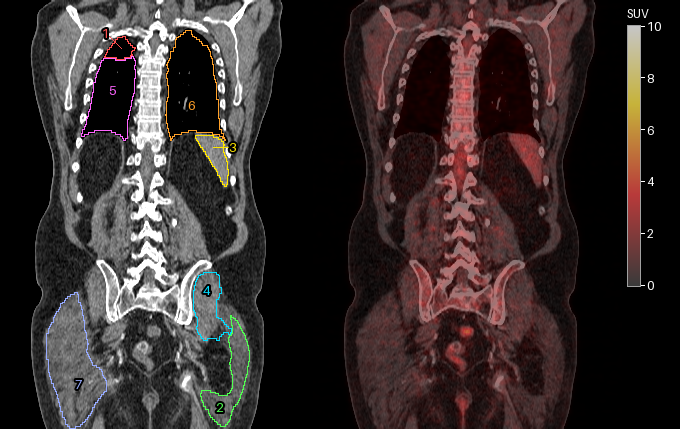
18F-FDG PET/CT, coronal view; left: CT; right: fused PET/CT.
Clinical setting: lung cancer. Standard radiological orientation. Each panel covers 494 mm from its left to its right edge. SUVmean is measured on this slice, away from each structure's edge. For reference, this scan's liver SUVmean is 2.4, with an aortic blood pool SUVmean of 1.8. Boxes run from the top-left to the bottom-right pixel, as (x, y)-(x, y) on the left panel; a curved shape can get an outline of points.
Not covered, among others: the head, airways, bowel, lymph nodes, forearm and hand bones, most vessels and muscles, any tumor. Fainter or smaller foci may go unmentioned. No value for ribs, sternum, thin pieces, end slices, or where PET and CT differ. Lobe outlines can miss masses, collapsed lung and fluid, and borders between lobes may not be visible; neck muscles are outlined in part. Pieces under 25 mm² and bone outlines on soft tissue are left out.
The plane lies in the back part of the trunk.
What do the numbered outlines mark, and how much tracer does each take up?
1: right upper lobe, SUVmean about 0.5, well below the liver
2: left gluteus maximus, SUVmean about 0.7
3: spleen, SUVmean about 2.3, similar to the liver
4: left gluteus medius, SUVmean about 0.9
5: right lower lobe, SUVmean about 0.5, well below the liver
6: left lower lobe, SUVmean about 0.6, well below the liver
7: right gluteus maximus, SUVmean about 0.7
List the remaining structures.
Left upper lobe: (192, 32)-(207, 44)
Left deep back muscles: (161, 0)-(179, 25) and (162, 227)-(176, 254); SUVmean about 1.0
Right deep back muscles: (107, 202)-(136, 269) and (134, 4)-(153, 27); SUVmean about 1.0
Right gluteus medius: (84, 266)-(105, 310); SUVmean about 1.0
Left ilium: outline (198, 260) (208, 260) (211, 265) (197, 274) (192, 281) (190, 287) (190, 321) (188, 323) (178, 323) (176, 320) (180, 312) (181, 283); SUVmean about 1.8
Left ischium: (181, 375)-(190, 391)
Left hip bone: (176, 352)-(179, 361)
Right ilium: (96, 259)-(119, 321); SUVmean about 2.0
Right ischium: (114, 378)-(117, 381)
Sacrum: (117, 274)-(179, 319); SUVmean about 1.6
Left scapula: outline (242, 0) (253, 1) (246, 4) (239, 20) (233, 26) (237, 49) (237, 78) (241, 88) (240, 100) (238, 104) (234, 104) (237, 79) (233, 34) (223, 21) (217, 21) (213, 25) (210, 21) (203, 19) (204, 17) (210, 17) (219, 21) (229, 21) (242, 5); SUVmean about 1.4
Right scapula: outline (67, 6) (74, 7) (78, 20) (86, 28) (99, 30) (102, 26) (111, 24) (110, 27) (104, 27) (100, 31) (87, 29) (82, 34) (75, 52) (74, 63) (70, 69) (70, 108) (68, 110) (65, 108) (65, 92) (73, 54) (81, 32) (76, 22) (68, 14); SUVmean about 1.4
Vertebrae (parts of 17 levels): (156, 0)-(162, 3) and (154, 11)-(158, 18) and (172, 19)-(179, 27) and (149, 21)-(166, 31) and (136, 28)-(151, 38) and (159, 32)-(167, 40) and (142, 41)-(162, 59) and (140, 60)-(160, 74) and (139, 75)-(160, 89) and (139, 88)-(160, 102) and (137, 103)-(160, 117) and (137, 120)-(162, 136) and (136, 135)-(160, 151) and (135, 152)-(139, 164) and (154, 154)-(160, 166) and outline (137, 170) (139, 172) (139, 179) (141, 180) (141, 198) (139, 199) (139, 185) (123, 181) (125, 178) (132, 176) and (151, 172)-(162, 186) and (130, 189)-(137, 201) and outline (154, 191) (157, 191) (157, 194) (163, 199) (169, 199) (169, 203) (155, 204) (153, 220) (145, 211) (137, 218) (140, 204) (154, 201) and (151, 193)-(153, 198) and (130, 212)-(136, 218) and (156, 212)-(161, 220) and (170, 219)-(175, 226) and (137, 221)-(157, 241) and (158, 230)-(161, 241) and (130, 232)-(135, 241) and (134, 242)-(158, 259) and outline (159, 251) (161, 251) (166, 261) (160, 262) (157, 273) (153, 267) (146, 263) (138, 273) (131, 274) (131, 268) (136, 268) (144, 260) (151, 260) (154, 264) (157, 264) and (131, 253)-(133, 258); SUVmean about 2.2
Right ribs: outline (128, 28) (135, 30) (136, 35) (126, 35) (123, 33) (122, 35) (116, 35) (112, 36) (111, 38) (107, 38) (106, 40) (102, 40) (107, 34) (111, 34) (112, 32) (120, 32) (121, 30) (127, 30) and (137, 43)-(142, 50) and (93, 49)-(101, 59) and (138, 54)-(141, 65) and (89, 64)-(94, 72) and (85, 79)-(92, 87) and (83, 94)-(89, 104) and (79, 114)-(85, 123) and (131, 135)-(134, 143) and (76, 139)-(80, 147) and (127, 155)-(133, 164) and (72, 163)-(78, 171) and (77, 193)-(80, 201)
Left ribs: (180, 21)-(207, 33) and (169, 34)-(174, 40) and (212, 43)-(219, 51) and (164, 45)-(167, 53) and (217, 58)-(223, 65) and (219, 71)-(223, 78) and (217, 84)-(223, 93) and (220, 99)-(224, 108) and (220, 120)-(224, 130) and (226, 146)-(230, 156) and (160, 155)-(164, 164) and (231, 176)-(235, 184) and (226, 206)-(231, 214)